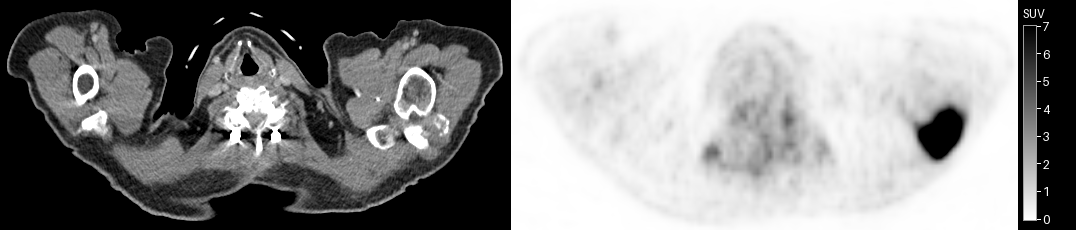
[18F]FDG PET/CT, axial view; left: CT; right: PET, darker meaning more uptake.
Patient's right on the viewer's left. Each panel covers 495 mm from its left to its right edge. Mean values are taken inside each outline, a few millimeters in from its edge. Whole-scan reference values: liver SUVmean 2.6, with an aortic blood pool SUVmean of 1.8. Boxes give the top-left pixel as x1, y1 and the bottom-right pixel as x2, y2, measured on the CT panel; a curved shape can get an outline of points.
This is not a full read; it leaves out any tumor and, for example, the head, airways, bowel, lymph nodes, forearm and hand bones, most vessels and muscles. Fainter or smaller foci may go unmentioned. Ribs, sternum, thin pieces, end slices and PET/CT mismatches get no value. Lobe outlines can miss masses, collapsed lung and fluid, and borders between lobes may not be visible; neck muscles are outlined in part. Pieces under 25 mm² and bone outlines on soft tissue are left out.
Level of the lower cervical spine.
[{"structure": "left deep back muscles (part)", "location": "x1=266 y1=144 x2=292 y2=163", "uptake": "SUVmean 2.4"}, {"structure": "right deep back muscles (part)", "location": "x1=215 y1=144 x2=248 y2=166", "uptake": "SUVmean 2.0"}, {"structure": "left clavicle", "location": "x1=366 y1=126 x2=395 y2=147", "uptake": "SUVmean 0.5"}, {"structure": "left humerus", "location": "x1=394 y1=67 x2=435 y2=120", "uptake": "SUVmean 1.4"}, {"structure": "right humerus", "location": "x1=73 y1=64 x2=98 y2=105", "uptake": "SUVmean 1.4"}, {"structure": "left scapula", "location": "x1=397 y1=119 x2=427 y2=150 and x1=428 y1=113 x2=444 y2=126", "uptake": "no mean, as the focus overlaps it"}, {"structure": "right scapula", "location": "x1=80 y1=111 x2=106 y2=132"}, {"structure": "cervical vertebrae (parts of three levels)", "location": "x1=241 y1=87 x2=263 y2=92 and x1=226 y1=88 x2=275 y2=131 and x1=273 y1=108 x2=285 y2=115 and x1=256 y1=132 x2=262 y2=151", "uptake": "SUVmean 2.0"}]
Focal uptake at the edge of the left scapula, at x1=405 y1=104 x2=454 y2=160: peak above SUV 7, the top of the scale. A focus of increased uptake lies in the lower neck, far right of the midline, at x1=196 y1=148 x2=206 y2=156; peak SUV 4.2 in this picture.